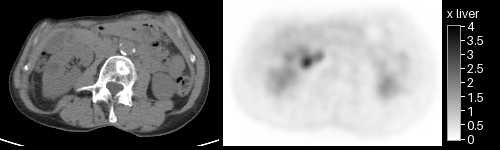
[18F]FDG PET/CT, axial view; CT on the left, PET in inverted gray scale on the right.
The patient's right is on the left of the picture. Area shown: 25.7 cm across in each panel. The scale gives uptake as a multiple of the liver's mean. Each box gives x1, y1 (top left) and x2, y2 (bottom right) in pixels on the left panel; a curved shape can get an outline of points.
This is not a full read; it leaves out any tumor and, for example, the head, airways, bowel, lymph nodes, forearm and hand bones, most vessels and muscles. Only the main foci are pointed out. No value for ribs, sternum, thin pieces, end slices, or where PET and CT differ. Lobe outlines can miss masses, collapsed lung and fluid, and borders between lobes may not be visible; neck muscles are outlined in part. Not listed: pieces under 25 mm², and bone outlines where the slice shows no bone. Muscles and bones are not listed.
The slice passes through the abdomen.
[{"structure": "gallbladder", "location": "x1=53 y1=33 x2=61 y2=38"}, {"structure": "left kidney", "location": "x1=152 y1=65 x2=176 y2=96", "uptake": "mean uptake 1.4 times the liver's"}, {"structure": "right kidney", "location": "x1=43 y1=49 x2=75 y2=96", "uptake": "mean uptake 1.3 times the liver's"}, {"structure": "liver", "location": "x1=29 y1=46 x2=41 y2=66"}, {"structure": "pancreas", "location": "x1=85 y1=35 x2=100 y2=43"}, {"structure": "stomach", "location": "x1=116 y1=22 x2=160 y2=40", "uptake": "mean uptake 0.6 times the liver's"}, {"structure": "aorta", "location": "x1=120 y1=41 x2=133 y2=53"}, {"structure": "inferior vena cava", "location": "x1=97 y1=46 x2=114 y2=57"}]
Increased uptake in or close to the right kidney lies at x1=78 y1=55 x2=90 y2=67; peak uptake 3.4 times the liver's mean.